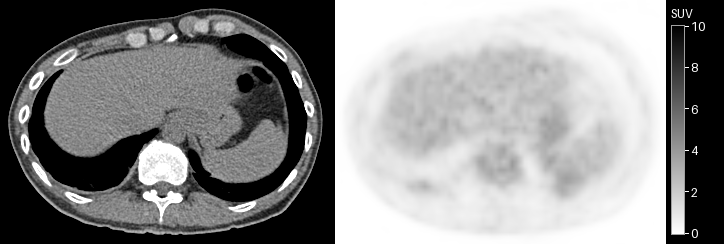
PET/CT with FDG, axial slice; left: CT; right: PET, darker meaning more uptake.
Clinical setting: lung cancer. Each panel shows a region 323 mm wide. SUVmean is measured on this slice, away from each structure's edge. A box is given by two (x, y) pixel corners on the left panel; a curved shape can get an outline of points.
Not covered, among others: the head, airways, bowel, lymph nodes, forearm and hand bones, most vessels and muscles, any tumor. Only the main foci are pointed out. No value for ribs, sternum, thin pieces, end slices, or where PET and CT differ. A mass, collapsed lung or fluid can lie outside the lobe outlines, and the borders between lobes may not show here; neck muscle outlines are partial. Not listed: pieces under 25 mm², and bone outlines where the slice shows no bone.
Lower chest and upper abdomen.
On this slice:
Liver: (44, 44)-(236, 155); SUVmean 2.5
Left lower lobe: outline (258, 42) (286, 67) (303, 104) (306, 126) (300, 155) (282, 181) (257, 197) (239, 200) (245, 195) (236, 186) (263, 181) (282, 166) (290, 150) (290, 110) (281, 79) (263, 60) (239, 50) and outline (190, 153) (193, 153) (201, 169) (207, 174) (204, 176) (215, 179) (215, 186) (221, 190) (217, 195) (202, 186) (194, 176) (194, 174) (201, 175) (191, 164); SUVmean 0.6
Right lower lobe: outline (56, 73) (44, 97) (41, 125) (49, 140) (68, 156) (95, 159) (128, 137) (155, 131) (141, 145) (132, 163) (131, 159) (125, 164) (125, 173) (116, 184) (100, 188) (103, 183) (95, 185) (93, 180) (88, 181) (81, 175) (81, 179) (72, 185) (64, 183) (45, 169) (34, 151) (28, 130) (34, 101) (40, 88) and (78, 185)-(93, 189); SUVmean 1.0
Left upper lobe: (225, 34)-(258, 49)
Spleen: (204, 119)-(286, 181); SUVmean 2.4
Stomach: (177, 104)-(241, 147); SUVmean 3.0
Aorta: (162, 121)-(184, 143); SUVmean 2.3
Inferior vena cava: (128, 117)-(146, 132)
Left deep back muscles: (167, 199)-(226, 224); SUVmean 0.7
Right deep back muscles: (97, 196)-(156, 221); SUVmean 0.7
Vertebra: (139, 141)-(187, 184) and outline (154, 191) (157, 198) (167, 198) (171, 195) (170, 193) (181, 198) (176, 203) (166, 205) (161, 214) (161, 220) (161, 211) (156, 202) (147, 200) (144, 197) (144, 193) (149, 194); SUVmean 2.8
Right ribs: (54, 50)-(76, 64) and (30, 73)-(43, 87) and (19, 105)-(29, 121) and (20, 134)-(29, 152) and (33, 162)-(50, 184) and (65, 191)-(89, 203)
Left ribs: (270, 45)-(286, 60) and (291, 71)-(301, 86) and (305, 101)-(312, 115) and (305, 133)-(310, 150) and (279, 170)-(297, 190) and (230, 202)-(255, 210)